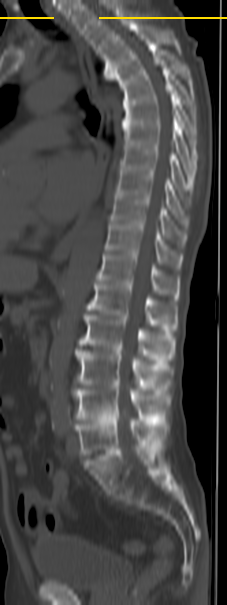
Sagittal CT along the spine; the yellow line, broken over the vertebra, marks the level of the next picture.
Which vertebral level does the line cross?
The slice is at T1.
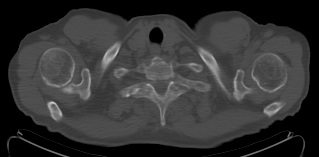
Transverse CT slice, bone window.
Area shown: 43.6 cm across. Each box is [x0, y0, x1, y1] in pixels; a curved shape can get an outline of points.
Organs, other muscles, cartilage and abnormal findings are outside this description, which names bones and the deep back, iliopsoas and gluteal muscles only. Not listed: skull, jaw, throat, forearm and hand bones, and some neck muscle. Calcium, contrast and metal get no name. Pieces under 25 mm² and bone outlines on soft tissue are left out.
| Structure | Location |
|---|---|
| part of C7 | [153, 57, 159, 61] |
| T1 | [146, 62, 173, 80] |
| part of T2 | outline 170,82 184,88 185,91 167,104 163,113 164,124 162,124 157,104 147,97 134,95 146,84 150,84 154,91 162,96 |
| left rib 1 | [171, 59, 201, 71] |
| left rib 2 | outline 177,74 190,81 199,81 208,84 209,89 201,91 186,83 180,83 176,76 |
| right rib 1 | outline 142,64 145,67 143,73 137,70 129,70 120,77 116,77 114,75 114,71 118,68 136,70 |
| right rib 2 | [120, 84, 140, 96] |
| left clavicle | outline 198,47 206,50 213,57 218,67 218,76 225,89 217,82 213,71 201,57 |
| right clavicle | [102, 42, 120, 68] |
| left humerus | [251, 53, 286, 92] |
| right humerus | [39, 48, 74, 89] |
| left scapula | [232, 70, 257, 100] and [264, 102, 283, 116] |
| right scapula | [59, 69, 90, 99] and [47, 101, 61, 120] |
| left paraspinal muscles | [167, 98, 189, 124] |
| right paraspinal muscles | [132, 99, 157, 123] |